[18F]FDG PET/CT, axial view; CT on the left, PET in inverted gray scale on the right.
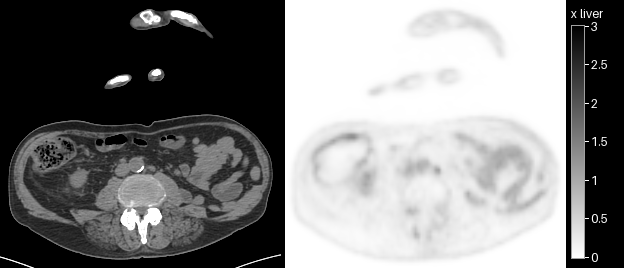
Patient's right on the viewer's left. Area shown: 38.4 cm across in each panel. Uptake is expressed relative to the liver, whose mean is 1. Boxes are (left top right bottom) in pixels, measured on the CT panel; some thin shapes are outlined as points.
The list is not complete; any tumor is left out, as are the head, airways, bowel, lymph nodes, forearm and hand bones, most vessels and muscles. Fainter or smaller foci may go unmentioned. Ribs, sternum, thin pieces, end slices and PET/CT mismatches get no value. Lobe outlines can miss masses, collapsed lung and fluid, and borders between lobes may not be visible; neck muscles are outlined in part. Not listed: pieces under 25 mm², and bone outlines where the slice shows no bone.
Abdominal level.
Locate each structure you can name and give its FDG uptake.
Right kidney at (69 169 86 188). The aorta is at (128 157 142 170), mean uptake 0.8 times the liver's. Inferior vena cava, (115 164 128 175), mean uptake 0.8 times the liver's. Left deep back muscles, (150 213 197 246), mean uptake 0.2 times the liver's. Right deep back muscles, (88 219 138 248), mean uptake 0.2 times the liver's. The left psoas is at (160 175 183 205), mean uptake 0.2 times the liver's. The right psoas is at (97 178 119 209), mean uptake 0.2 times the liver's. Vertebrae (parts of two levels), (121 208 135 225) and (148 208 161 222) and (127 212 155 243), mean uptake 0.4 times the liver's.